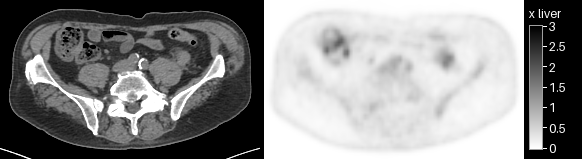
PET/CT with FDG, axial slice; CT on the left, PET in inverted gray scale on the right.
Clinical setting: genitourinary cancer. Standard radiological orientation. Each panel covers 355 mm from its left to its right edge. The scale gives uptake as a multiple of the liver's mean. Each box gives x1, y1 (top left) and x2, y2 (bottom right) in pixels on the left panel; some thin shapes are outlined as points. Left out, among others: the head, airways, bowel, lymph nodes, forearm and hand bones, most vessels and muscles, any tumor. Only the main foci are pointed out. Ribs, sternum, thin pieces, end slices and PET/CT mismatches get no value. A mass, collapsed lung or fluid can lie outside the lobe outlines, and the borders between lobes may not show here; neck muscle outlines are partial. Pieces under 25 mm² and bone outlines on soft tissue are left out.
Pelvic level.
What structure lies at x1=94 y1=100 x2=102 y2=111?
Sacrum.
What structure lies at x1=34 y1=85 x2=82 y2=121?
Right gluteus medius, mean uptake 0.2 times the liver's.
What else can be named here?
Right common iliac vein: x1=113 y1=60 x2=126 y2=70
Left iliacus: x1=178 y1=79 x2=195 y2=91
Left psoas: x1=150 y1=58 x2=179 y2=86; mean uptake 0.2 times the liver's
Right ilium: outline 36,55 41,56 47,72 58,85 70,93 92,101 97,118 96,134 88,127 85,116 73,99 51,84 43,81 37,81 34,84 26,77 26,64; mean uptake 0.5 times the liver's
Vertebra: x1=111 y1=73 x2=165 y2=134; mean uptake 0.4 times the liver's
Left gluteus medius: x1=183 y1=79 x2=218 y2=112; mean uptake 0.2 times the liver's
Right psoas: x1=80 y1=64 x2=108 y2=87; mean uptake 0.2 times the liver's
Left ilium: outline 217,55 221,55 223,59 222,76 214,77 193,92 184,102 179,117 173,120 171,117 172,99 197,84 209,72; mean uptake 0.6 times the liver's
Right iliacus: outline 56,77 63,81 65,84 84,91 84,95 64,88 58,83
Left common iliac artery: x1=138 y1=57 x2=147 y2=68
Left deep back muscles: x1=139 y1=113 x2=169 y2=138; mean uptake 0.3 times the liver's
Right deep back muscles: x1=101 y1=116 x2=130 y2=141; mean uptake 0.4 times the liver's
Left common iliac vein: x1=127 y1=64 x2=134 y2=69
Right common iliac artery: x1=128 y1=53 x2=138 y2=63